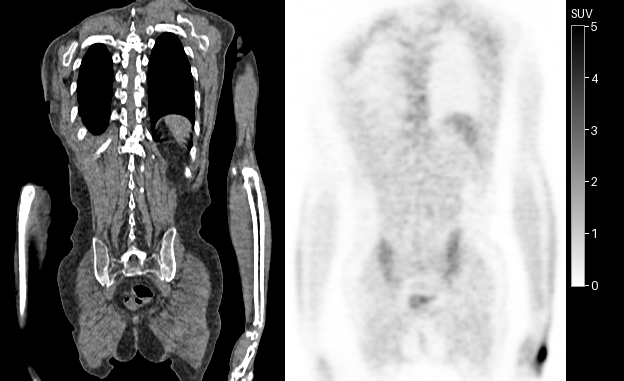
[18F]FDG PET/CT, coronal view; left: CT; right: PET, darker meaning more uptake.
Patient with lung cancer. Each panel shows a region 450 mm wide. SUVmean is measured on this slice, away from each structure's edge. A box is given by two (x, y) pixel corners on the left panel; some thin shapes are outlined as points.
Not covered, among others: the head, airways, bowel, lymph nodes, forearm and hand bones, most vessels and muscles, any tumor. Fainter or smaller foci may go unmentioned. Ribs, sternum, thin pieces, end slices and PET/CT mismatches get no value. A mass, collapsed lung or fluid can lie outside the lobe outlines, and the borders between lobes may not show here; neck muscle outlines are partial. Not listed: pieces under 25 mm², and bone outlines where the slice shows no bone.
The plane lies in the back part of the trunk.
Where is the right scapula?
At (63, 43)-(76, 65).
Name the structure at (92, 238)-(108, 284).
Right ilium, SUVmean about 1.8.
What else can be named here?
Right ribs: (82, 36)-(113, 48) and (112, 53)-(120, 63) and (74, 58)-(80, 68) and (116, 69)-(121, 82) and (71, 83)-(75, 93) and (115, 88)-(120, 97) and (72, 107)-(76, 121) and (111, 111)-(117, 119) and (78, 128)-(86, 138) and (102, 139)-(109, 147)
Left deep back muscles: (135, 158)-(172, 241) and (135, 15)-(153, 37); SUVmean about 0.8
Left gluteus medius: (174, 236)-(186, 264); SUVmean about 0.9
Sacrum: (107, 246)-(162, 286); SUVmean about 1.0
Left lower lobe: (148, 34)-(193, 129); SUVmean about 0.3
Spleen: (165, 114)-(190, 144); SUVmean about 1.7
Left ribs: (155, 24)-(184, 37) and (148, 39)-(153, 48) and (183, 47)-(192, 57) and (141, 54)-(147, 65) and (191, 68)-(196, 80) and (141, 71)-(145, 82) and (140, 88)-(143, 97) and (194, 92)-(198, 106) and (141, 107)-(145, 115) and (194, 122)-(197, 134) and (145, 131)-(150, 140) and (190, 146)-(193, 159) and (184, 167)-(189, 175)
Right deep back muscles: (88, 139)-(128, 254) and (111, 17)-(129, 38); SUVmean about 0.8
Left ilium: (160, 227)-(175, 281); SUVmean about 1.9
Right lower lobe: (77, 43)-(112, 132); SUVmean about 0.4
Left scapula: outline (177, 17) (187, 19) (192, 24) (193, 31) (197, 36) (206, 36) (206, 48) (200, 48) (197, 39) (191, 35) (190, 24) (187, 22) (178, 22); SUVmean about 1.5
Vertebrae (parts of 14 levels): (131, 9)-(134, 16) and (131, 23)-(134, 31) and (147, 26)-(152, 35) and (127, 32)-(139, 42) and (113, 39)-(146, 55) and (121, 54)-(127, 67) and (137, 54)-(140, 72) and (121, 75)-(126, 87) and (135, 77)-(140, 89) and (121, 92)-(125, 102) and (135, 92)-(140, 106) and (119, 109)-(126, 134) and (135, 109)-(140, 123) and (123, 126)-(143, 155) and (119, 131)-(123, 138) and (118, 146)-(122, 153) and (139, 146)-(144, 157) and (128, 156)-(132, 170) and (141, 165)-(143, 170) and (129, 175)-(132, 189) and (129, 193)-(134, 209) and (129, 214)-(134, 226) and (129, 229)-(134, 239); SUVmean about 1.3
Left gluteus maximus: (149, 253)-(207, 359); SUVmean about 0.7
Right gluteus maximus: (76, 253)-(122, 361); SUVmean about 0.8
Focal uptake in or next to an elbow, forearm or hand, at (252, 345)-(260, 363): peak over SUV 5, where the scale ends.